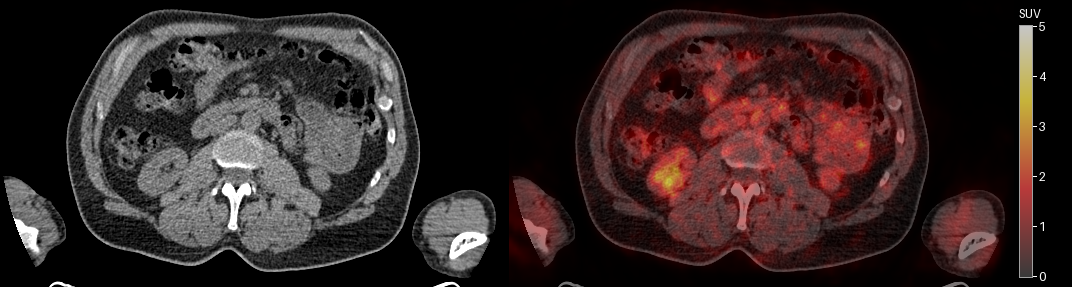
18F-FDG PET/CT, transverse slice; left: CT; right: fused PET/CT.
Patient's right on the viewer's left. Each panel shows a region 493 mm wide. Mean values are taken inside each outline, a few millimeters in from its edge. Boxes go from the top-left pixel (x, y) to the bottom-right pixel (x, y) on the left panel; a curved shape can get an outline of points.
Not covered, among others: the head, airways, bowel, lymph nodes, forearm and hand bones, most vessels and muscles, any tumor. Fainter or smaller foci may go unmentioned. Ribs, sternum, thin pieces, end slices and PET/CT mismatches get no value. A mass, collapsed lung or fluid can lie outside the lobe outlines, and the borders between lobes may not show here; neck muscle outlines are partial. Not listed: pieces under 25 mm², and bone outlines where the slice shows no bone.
Abdomen.
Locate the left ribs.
At (388, 128) to (394, 141) and (371, 171) to (379, 184).
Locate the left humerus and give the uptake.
At (449, 231) to (486, 258); SUVmean 0.4.
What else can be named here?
Left deep back muscles: (241, 197) to (305, 249); SUVmean 0.6
Inferior vena cava: (211, 116) to (236, 133)
Right kidney: (137, 148) to (187, 195); SUVmean 2.2
Right psoas: (184, 146) to (211, 182); SUVmean 0.8
Right deep back muscles: (163, 194) to (227, 242); SUVmean 0.6
Vertebrae (parts of two levels): (211, 180) to (220, 195) and (221, 183) to (250, 229)
Right humerus: (17, 221) to (38, 251); SUVmean 0.8
Left kidney: (308, 168) to (330, 190)
Aorta: (240, 113) to (260, 129); SUVmean 1.4
Left psoas: (263, 145) to (297, 187); SUVmean 0.8